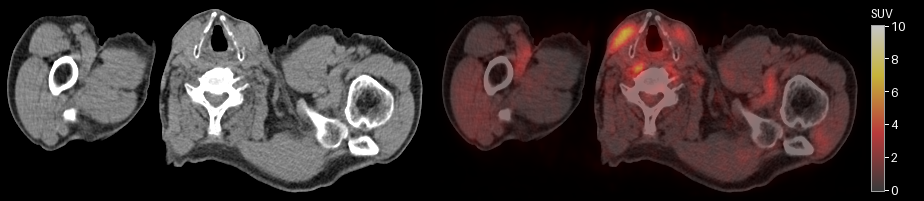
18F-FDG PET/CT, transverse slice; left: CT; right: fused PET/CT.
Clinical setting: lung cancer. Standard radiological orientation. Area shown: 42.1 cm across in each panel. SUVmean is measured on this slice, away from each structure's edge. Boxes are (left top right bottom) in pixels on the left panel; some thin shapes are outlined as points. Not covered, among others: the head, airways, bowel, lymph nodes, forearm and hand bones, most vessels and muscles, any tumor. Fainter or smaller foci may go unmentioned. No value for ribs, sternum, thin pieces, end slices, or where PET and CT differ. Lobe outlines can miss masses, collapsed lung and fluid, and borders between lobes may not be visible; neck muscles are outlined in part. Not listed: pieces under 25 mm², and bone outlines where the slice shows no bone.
The slice passes through the middle of the neck.
On this slice:
- Right thyroid lobe: (186 51 193 61)
- Left deep back muscles (part): (225 109 247 136); SUVmean about 0.9
- Right deep back muscles (part): (182 111 202 135); SUVmean about 0.9
- Left clavicle: (303 106 345 146); SUVmean about 0.5
- Left humerus: (345 75 392 129); SUVmean about 0.4
- Right humerus: (49 56 77 95); SUVmean about 0.6
- Left scapula: (346 126 377 155); SUVmean about 0.4
- Right scapula: (63 109 75 121)
- Cervical vertebrae (parts of two levels): (205 68 227 78) and outline 228,69 232,79 239,77 231,83 232,88 247,85 241,91 242,101 224,109 219,119 221,130 217,135 209,133 211,117 208,109 192,99 185,85 188,83 198,88 202,76 208,77 211,85 219,85
Focal uptake in the middle of the neck, right of the midline, in front of the spine, at (175 24 204 52): peak SUV 6.6 in this picture. There is a focus of increased uptake in the middle of the neck, right of the midline, next to the spine (peak SUV 5.7 in this picture), at (193 57 210 77). There is a focus of increased uptake in the middle of the neck, left of the midline, in front of the spine (peak SUV 3.7 in this picture), at (239 29 250 40). Focal uptake in the middle of the neck, left of the midline, next to the spine, at (232 63 241 81): peak SUV 3.5 in this picture. Focal uptake in the left arm or shoulder, at (332 77 337 95): peak SUV 3.4 in this picture. A focus of increased uptake lies in the right arm or shoulder, at (89 51 93 57); peak SUV 2.8 in this picture. At the edge of a vertebra, degenerative change or muscle can take up FDG; infection, inflammation or a tumor can look the same.